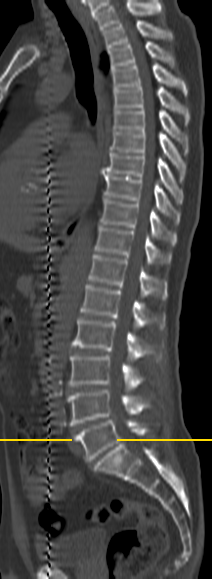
Sagittal CT along the spine; the yellow line, broken over the vertebra, marks the level of the next picture.
Level: L5.
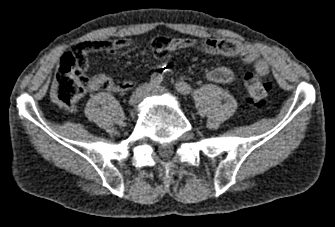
Transverse CT slice, soft-tissue window.
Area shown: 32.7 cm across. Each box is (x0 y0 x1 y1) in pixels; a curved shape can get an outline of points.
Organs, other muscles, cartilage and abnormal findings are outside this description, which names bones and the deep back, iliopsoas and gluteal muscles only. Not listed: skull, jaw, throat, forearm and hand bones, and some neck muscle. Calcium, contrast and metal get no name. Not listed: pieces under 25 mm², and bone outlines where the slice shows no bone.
Structures:
L5 vertebra: (123 96 189 143) and (140 153 152 164) and (181 153 189 161)
Left ilium: outline 303,81 314,88 314,100 268,140 250,150 237,168 234,183 215,195 213,178 218,165 229,153 232,137 259,136 279,124
Right ilium: outline 21,93 32,97 42,120 56,133 87,144 102,142 109,163 122,176 122,197 104,186 100,174 85,157 55,140 20,112 16,99
Sacrum: (182 137 231 164) and (103 142 128 160) and (133 147 148 161)
Left deep back muscles: (175 170 209 201)
Right deep back muscles: (127 168 163 201)
Right gluteus maximus: (78 184 102 195)
Left gluteus medius: outline 304,108 309,110 309,120 297,146 260,175 241,177 241,168 250,156 274,139
Right gluteus medius: outline 24,121 88,162 96,171 97,180 81,177 44,157 27,136
Left psoas: (193 85 234 123)
Left iliacus: outline 290,94 293,98 288,109 273,126 251,135 233,133 233,128 253,124 276,113
Right psoas: (86 93 123 127)
Right iliacus: (49 122 92 140)